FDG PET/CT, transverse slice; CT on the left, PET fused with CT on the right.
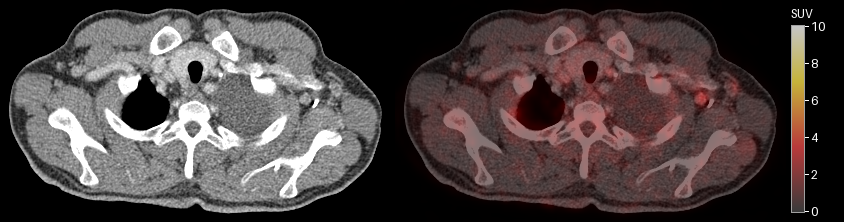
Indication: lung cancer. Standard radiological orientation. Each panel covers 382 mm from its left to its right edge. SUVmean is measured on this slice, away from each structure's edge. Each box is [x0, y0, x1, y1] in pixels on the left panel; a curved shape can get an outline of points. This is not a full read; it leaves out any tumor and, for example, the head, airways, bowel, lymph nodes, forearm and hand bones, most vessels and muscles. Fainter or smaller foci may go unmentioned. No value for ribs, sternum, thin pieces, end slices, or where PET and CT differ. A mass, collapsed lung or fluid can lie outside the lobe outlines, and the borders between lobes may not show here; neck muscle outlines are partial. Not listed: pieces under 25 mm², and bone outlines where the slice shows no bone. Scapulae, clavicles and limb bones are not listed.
The slice passes through the thoracic inlet.
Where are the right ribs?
At [119, 76, 140, 95] and outline 107,110 136,131 149,130 174,118 153,139 135,139 122,135 110,124.
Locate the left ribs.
At [252, 71, 272, 93] and outline 283,117 285,117 285,121 277,135 269,141 256,144 261,139 264,131 and [216, 126, 240, 146].
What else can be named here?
Right deep back muscles: [153, 140, 185, 172]; SUVmean 0.9
Right upper lobe: [124, 77, 168, 129]; SUVmean 0.5
Vertebrae (parts of two levels): [179, 101, 209, 121] and outline 181,119 186,121 183,129 191,139 200,131 200,122 203,121 223,139 226,147 219,149 204,138 197,141 192,148 190,177 185,175 188,148 181,138 156,144 159,136; SUVmean 1.3
Left deep back muscles: [196, 143, 225, 175]; SUVmean 0.9
There is a focus of increased uptake at the level of the lower neck or upper chest, 11 cm left of the midline (peak SUV 3.3 in this picture), at [303, 93, 311, 102].